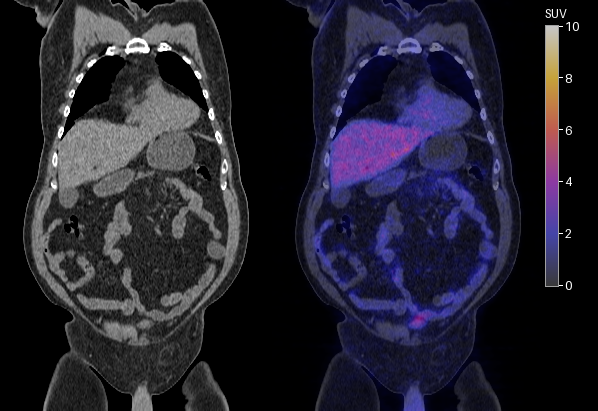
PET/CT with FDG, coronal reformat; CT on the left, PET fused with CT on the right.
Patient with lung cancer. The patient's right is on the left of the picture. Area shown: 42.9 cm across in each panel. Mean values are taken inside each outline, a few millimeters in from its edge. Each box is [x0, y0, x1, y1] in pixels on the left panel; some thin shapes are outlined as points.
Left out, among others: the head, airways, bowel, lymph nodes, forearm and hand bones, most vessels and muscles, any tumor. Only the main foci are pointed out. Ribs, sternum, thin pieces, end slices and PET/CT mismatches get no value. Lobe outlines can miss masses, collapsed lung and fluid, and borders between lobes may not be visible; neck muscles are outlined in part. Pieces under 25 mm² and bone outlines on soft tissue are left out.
The plane lies in the front part of the trunk.
Structures:
- Gallbladder: [59, 188, 78, 207]; SUVmean 1.1
- Liver: [57, 120, 158, 190]; SUVmean 3.2
- Right middle lobe: outline 103,88 108,88 105,92 105,100 99,100 86,112 75,117 72,120 72,125 64,132 76,90 89,92 90,90 102,90; SUVmean 0.6
- Left upper lobe: [156, 53, 207, 110]; SUVmean 0.7
- Right upper lobe: [77, 56, 121, 91]; SUVmean 0.7
- Pancreas: [134, 171, 153, 179]
- Stomach: [146, 133, 194, 170] and [95, 169, 133, 194]; SUVmean 1.0
- Myocardium: [165, 98, 199, 125]; SUVmean 1.8
- Left ventricle: [176, 103, 194, 119]
- Right ventricle: [129, 81, 187, 128]; SUVmean 2.0
- Sternum: [125, 38, 148, 52]
- Right ribs: [106, 47, 112, 55] and [87, 60, 95, 67] and [76, 73, 82, 82] and [69, 90, 73, 97] and [64, 107, 69, 115] and [59, 128, 62, 138] and [52, 152, 56, 164] and [51, 182, 55, 187]
- Left ribs: [160, 43, 170, 50] and [183, 56, 189, 63] and [195, 71, 200, 78] and [202, 90, 207, 98] and [209, 109, 213, 119] and [215, 131, 220, 144] and [222, 160, 227, 172] and [223, 182, 225, 189]